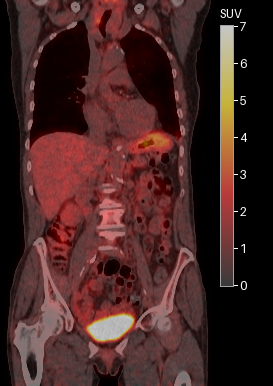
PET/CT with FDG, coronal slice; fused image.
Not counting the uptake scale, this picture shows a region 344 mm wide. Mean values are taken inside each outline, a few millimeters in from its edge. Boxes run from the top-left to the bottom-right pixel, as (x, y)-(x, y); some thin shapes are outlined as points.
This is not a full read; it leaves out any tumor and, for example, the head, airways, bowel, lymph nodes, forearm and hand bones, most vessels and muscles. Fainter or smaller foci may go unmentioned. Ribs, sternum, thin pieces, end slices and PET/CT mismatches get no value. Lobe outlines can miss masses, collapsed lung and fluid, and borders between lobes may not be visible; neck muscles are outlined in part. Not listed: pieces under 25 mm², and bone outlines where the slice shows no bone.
The plane lies in the middle of the trunk.
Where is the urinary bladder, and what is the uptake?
At (79, 315)-(132, 342); peak above SUV 7, the top of the scale.
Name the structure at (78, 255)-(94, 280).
Right iliac artery.
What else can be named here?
Left pubic bone: (115, 339)-(127, 353)
Right ribs: (67, 22)-(76, 29) and (50, 34)-(54, 38) and (39, 47)-(42, 51) and (33, 60)-(37, 66) and (30, 81)-(33, 89) and (30, 101)-(33, 111) and (27, 120)-(31, 128) and (26, 139)-(28, 147) and (27, 161)-(29, 170) and (29, 186)-(32, 194)
Left adrenal gland: (127, 165)-(129, 173)
Right ilium and acetabulum: outline (37, 238) (42, 238) (44, 242) (48, 273) (73, 319) (70, 331) (67, 331) (63, 318) (61, 319) (54, 314) (43, 314) (41, 310) (41, 305) (44, 303) (44, 279) (41, 257) (36, 245) (33, 244); SUVmean 1.0
Right lower lobe: (29, 107)-(85, 143); SUVmean 0.3
Right gluteus medius: (15, 247)-(38, 321); SUVmean 0.6
Left ventricle: (119, 101)-(148, 130); SUVmean 1.1
Left iliopsoas: outline (132, 238) (139, 245) (143, 261) (146, 264) (146, 269) (154, 287) (162, 283) (174, 268) (174, 273) (163, 290) (162, 297) (158, 303) (147, 303) (146, 290) (138, 274) and (161, 326)-(181, 349); SUVmean 0.8
Left upper lobe: (120, 28)-(179, 132); SUVmean 0.5
Right pubic bone: (88, 341)-(97, 357)
Right iliac vein: (92, 238)-(101, 254) and (72, 281)-(78, 295)
Right iliopsoas: outline (88, 217) (93, 219) (91, 252) (81, 273) (78, 275) (75, 286) (64, 299) (61, 297) (49, 273) (48, 260) (58, 274) (66, 275) (68, 273) (71, 255) (86, 226); SUVmean 0.9
Left atrium: (115, 101)-(126, 121)
Left gluteus minimus: (175, 274)-(188, 318); SUVmean 0.6
Pulmonary artery: (102, 67)-(127, 83); SUVmean 1.1
Right humerus: (33, 0)-(47, 5)
Right middle lobe: (34, 88)-(84, 115); SUVmean 0.4
Aorta: (109, 146)-(124, 186) and (102, 49)-(123, 70) and (99, 84)-(113, 104); SUVmean 1.1
Pancreas: (132, 156)-(146, 166); SUVmean 1.5
Stomach: (128, 133)-(172, 153); SUVmean 3.1
Right femur: (13, 311)-(62, 385); SUVmean 0.4
Left ribs: (135, 24)-(143, 31) and (155, 37)-(160, 44) and (166, 52)-(171, 59) and (172, 69)-(174, 78) and (175, 92)-(177, 100) and (177, 109)-(181, 117) and (179, 126)-(184, 134) and (179, 146)-(182, 155) and (179, 165)-(182, 175) and (180, 189)-(183, 196)
Right gluteus minimus: outline (39, 270) (42, 272) (43, 281) (42, 303) (33, 316) (24, 321) (29, 316) (34, 303); SUVmean 0.7
Left clavicle: (135, 4)-(142, 12)
Right upper lobe: (34, 22)-(89, 95); SUVmean 0.3
Left gluteus medius: (185, 264)-(200, 312); SUVmean 0.6
Vertebrae (parts of three levels): (104, 189)-(113, 192) and (100, 199)-(119, 207) and (97, 210)-(123, 228) and (100, 230)-(124, 239) and (99, 245)-(112, 248); SUVmean 1.9
Left thyroid lobe: (107, 6)-(119, 33); SUVmean 1.4
Right kidney: (61, 204)-(81, 224); SUVmean 1.9
Left iliac artery: (143, 289)-(146, 295)
Myocardium: outline (133, 97) (145, 99) (155, 111) (152, 128) (146, 134) (141, 134) (140, 136) (129, 136) (118, 128) (118, 122) (125, 129) (139, 131) (149, 123) (147, 107) (140, 102) (130, 102); SUVmean 1.1
Right thyroid lobe: (96, 6)-(103, 21) and (105, 24)-(106, 31)
Left humerus: (172, 0)-(182, 5)
Left hip bone: outline (182, 247) (186, 247) (190, 251) (193, 259) (189, 259) (177, 275) (170, 312) (161, 312) (152, 327) (148, 329) (135, 327) (137, 320) (144, 311) (161, 303) (164, 292) (175, 273) (179, 251); SUVmean 1.0
Right clavicle: (71, 2)-(78, 12)
Left lower lobe: (171, 131)-(179, 134)
Inferior vena cava: (88, 127)-(104, 149) and (88, 159)-(99, 185); SUVmean 1.2
Right atrium: (85, 103)-(110, 130); SUVmean 1.1
Liver: (30, 131)-(107, 220); SUVmean 1.8
Left femur: (174, 369)-(190, 385) and (157, 315)-(170, 331); SUVmean 0.3
Left external iliac or femoral vein: (142, 296)-(146, 306)
Left common iliac artery: (119, 249)-(123, 256)
Left iliac vein: (111, 251)-(119, 258)
Focal uptake at the edge of the right thyroid lobe, at (96, 15)-(99, 23): peak SUV 3.5 in this picture.